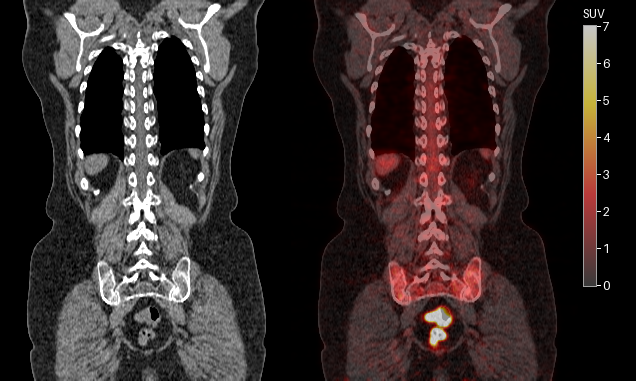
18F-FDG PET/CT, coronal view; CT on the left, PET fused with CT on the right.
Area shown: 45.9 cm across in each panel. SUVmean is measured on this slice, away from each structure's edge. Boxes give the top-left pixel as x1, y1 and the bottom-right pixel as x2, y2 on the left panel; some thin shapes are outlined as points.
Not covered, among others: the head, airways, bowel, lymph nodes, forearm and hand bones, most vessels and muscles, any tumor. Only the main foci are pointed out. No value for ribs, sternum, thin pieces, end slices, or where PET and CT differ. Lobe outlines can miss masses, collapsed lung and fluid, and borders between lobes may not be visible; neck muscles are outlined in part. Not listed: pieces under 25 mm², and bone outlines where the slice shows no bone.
The plane lies in the back part of the trunk.
Outlined structures:
Liver: x1=85 y1=154 x2=106 y2=174; SUVmean 2.0
Left lower lobe: x1=154 y1=38 x2=204 y2=153; SUVmean 0.4, well below the liver
Right lower lobe: x1=81 y1=56 x2=122 y2=157; SUVmean 0.4, well below the liver
Right upper lobe: x1=98 y1=49 x2=114 y2=59
Spleen: x1=189 y1=148 x2=197 y2=157
Left deep back muscles: x1=150 y1=220 x2=182 y2=262 and x1=142 y1=17 x2=157 y2=44; SUVmean 0.7
Right deep back muscles: x1=104 y1=220 x2=135 y2=269 and x1=119 y1=21 x2=136 y2=46; SUVmean 0.7
Left gluteus maximus: x1=179 y1=274 x2=240 y2=380; SUVmean 0.4
Right gluteus maximus: x1=58 y1=280 x2=117 y2=380; SUVmean 0.4
Left gluteus medius: x1=191 y1=261 x2=201 y2=284
Right gluteus medius: x1=92 y1=270 x2=96 y2=282
Left ilium: x1=172 y1=257 x2=190 y2=301; SUVmean 2.3
Right ilium: x1=97 y1=261 x2=117 y2=305; SUVmean 2.3
Sacrum: x1=115 y1=272 x2=174 y2=303 and x1=149 y1=272 x2=157 y2=279; SUVmean 2.0
Left scapula: outline 213,4 217,4 218,8 202,24 200,30 208,58 208,70 205,70 206,58 197,30 193,27 183,27 180,21 187,24 200,23 208,8; SUVmean 0.8
Right scapula: outline 65,13 72,13 78,29 82,32 94,32 101,26 97,35 88,35 83,39 78,70 76,62 81,41 79,34 67,20
Vertebrae (parts of 15 levels): x1=152 y1=32 x2=157 y2=40 and x1=137 y1=34 x2=139 y2=37 and x1=136 y1=39 x2=142 y2=48 and x1=123 y1=45 x2=153 y2=59 and x1=126 y1=58 x2=136 y2=68 and x1=140 y1=58 x2=148 y2=67 and x1=129 y1=69 x2=134 y2=82 and x1=142 y1=71 x2=145 y2=82 and x1=130 y1=86 x2=133 y2=97 and x1=143 y1=88 x2=146 y2=97 and x1=130 y1=101 x2=134 y2=112 and x1=143 y1=103 x2=147 y2=112 and x1=129 y1=116 x2=134 y2=129 and x1=144 y1=116 x2=148 y2=129 and x1=129 y1=133 x2=135 y2=145 and x1=146 y1=133 x2=152 y2=145 and x1=129 y1=154 x2=134 y2=164 and x1=148 y1=154 x2=153 y2=164 and x1=147 y1=171 x2=153 y2=185 and x1=128 y1=173 x2=136 y2=185 and x1=123 y1=190 x2=160 y2=220 and x1=150 y1=212 x2=155 y2=222 and x1=128 y1=214 x2=132 y2=222 and x1=130 y1=221 x2=153 y2=239 and x1=126 y1=233 x2=129 y2=241 and x1=154 y1=236 x2=157 y2=239 and x1=135 y1=242 x2=150 y2=254 and x1=131 y1=259 x2=155 y2=269; SUVmean 1.7
Right ribs: x1=102 y1=38 x2=108 y2=40 and x1=111 y1=43 x2=124 y2=50 and x1=89 y1=49 x2=101 y2=59 and x1=123 y1=56 x2=127 y2=65 and x1=84 y1=66 x2=90 y2=74 and x1=124 y1=69 x2=128 y2=80 and x1=81 y1=83 x2=86 y2=91 and x1=124 y1=86 x2=128 y2=95 and x1=79 y1=101 x2=82 y2=112 and x1=124 y1=101 x2=128 y2=110 and x1=124 y1=118 x2=128 y2=127 and x1=76 y1=124 x2=80 y2=136 and x1=125 y1=137 x2=128 y2=144 and x1=79 y1=148 x2=82 y2=157 and x1=125 y1=158 x2=128 y2=164 and x1=81 y1=178 x2=87 y2=189 and x1=93 y1=190 x2=98 y2=192
Left ribs: x1=157 y1=32 x2=167 y2=37 and x1=183 y1=39 x2=191 y2=48 and x1=151 y1=43 x2=157 y2=50 and x1=191 y1=56 x2=197 y2=65 and x1=148 y1=56 x2=152 y2=65 and x1=147 y1=69 x2=151 y2=80 and x1=196 y1=71 x2=202 y2=80 and x1=148 y1=84 x2=151 y2=95 and x1=197 y1=86 x2=202 y2=95 and x1=148 y1=99 x2=152 y2=110 and x1=202 y1=105 x2=206 y2=113 and x1=150 y1=116 x2=154 y2=125 and x1=203 y1=124 x2=207 y2=134 and x1=152 y1=135 x2=156 y2=144 and x1=203 y1=146 x2=207 y2=155 and x1=153 y1=158 x2=157 y2=164 and x1=198 y1=173 x2=202 y2=179
There is also increased uptake at x1=133 y1=308 x2=160 y2=344 (peak above SUV 7, the top of the scale).